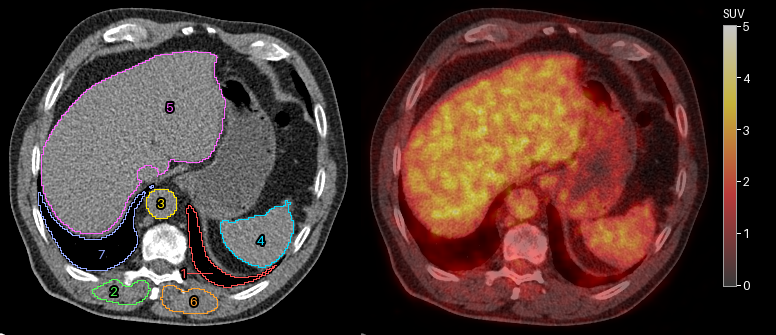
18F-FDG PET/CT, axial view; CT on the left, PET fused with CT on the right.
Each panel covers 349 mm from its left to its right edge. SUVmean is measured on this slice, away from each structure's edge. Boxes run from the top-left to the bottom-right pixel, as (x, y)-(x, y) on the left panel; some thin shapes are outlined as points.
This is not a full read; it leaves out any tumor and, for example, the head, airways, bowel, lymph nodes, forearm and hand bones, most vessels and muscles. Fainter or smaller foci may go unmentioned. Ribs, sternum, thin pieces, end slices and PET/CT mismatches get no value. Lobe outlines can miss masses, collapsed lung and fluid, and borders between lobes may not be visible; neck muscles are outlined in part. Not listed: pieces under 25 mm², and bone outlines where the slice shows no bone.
Level of the lung bases and upper abdomen.
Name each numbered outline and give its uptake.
1: left lower lobe, SUVmean 0.9
2: right deep back muscles, SUVmean 0.9
3: aorta, SUVmean 2.4
4: spleen, SUVmean 2.2
5: liver, SUVmean 2.8
6: left deep back muscles, SUVmean 0.8
7: right lower lobe, SUVmean 1.0
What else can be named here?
Left upper lobe: (294, 74)-(310, 110)
Stomach: (191, 77)-(274, 219); SUVmean 1.5
Inferior vena cava: (138, 166)-(157, 181)
Vertebrae (parts of two levels): (143, 228)-(185, 264) and (125, 266)-(184, 285) and (151, 288)-(157, 298); SUVmean 1.6
Right ribs: (46, 74)-(62, 109) and (32, 147)-(39, 172) and (34, 209)-(45, 238) and (67, 266)-(99, 281)
Left ribs: (315, 106)-(325, 137) and (315, 171)-(324, 197) and (293, 226)-(309, 249) and (233, 282)-(267, 298)